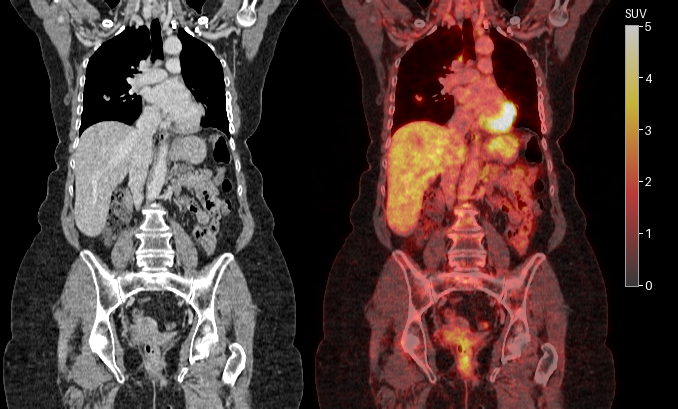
PET/CT with FDG, coronal view; left: CT; right: fused PET/CT.
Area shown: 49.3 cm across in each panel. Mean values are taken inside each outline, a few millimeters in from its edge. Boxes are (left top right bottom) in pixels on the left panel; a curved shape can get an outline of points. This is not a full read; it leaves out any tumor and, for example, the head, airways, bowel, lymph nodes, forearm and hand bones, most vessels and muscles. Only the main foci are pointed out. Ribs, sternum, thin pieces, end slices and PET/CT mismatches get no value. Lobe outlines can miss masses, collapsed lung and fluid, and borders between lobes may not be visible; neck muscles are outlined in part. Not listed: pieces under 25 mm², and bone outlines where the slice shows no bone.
The plane lies in the middle of the trunk.
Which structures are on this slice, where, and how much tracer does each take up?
[{"structure": "left adrenal gland", "location": "(169 169 172 181)"}, {"structure": "liver", "location": "(74 122 134 235) and (148 150 152 162)", "uptake": "SUVmean 2.8"}, {"structure": "left lower lobe", "location": "(200 107 228 136)", "uptake": "SUVmean 0.6, well below the liver"}, {"structure": "right lower lobe", "location": "(80 103 141 134)", "uptake": "SUVmean 0.6, well below the liver"}, {"structure": "right middle lobe", "location": "(84 86 140 110)", "uptake": "SUVmean 0.6, well below the liver"}, {"structure": "left upper lobe", "location": "(178 28 224 110)", "uptake": "SUVmean 0.5, well below the liver"}, {"structure": "right upper lobe", "location": "(84 26 149 98)", "uptake": "SUVmean 0.5, well below the liver"}, {"structure": "pancreas", "location": "(175 163 191 173)"}, {"structure": "stomach", "location": "(171 137 205 162)", "uptake": "SUVmean 2.8, similar to the liver"}, {"structure": "left thyroid lobe", "location": "(160 4 165 20)"}, {"structure": "right thyroid lobe", "location": "(143 4 149 16)"}, {"structure": "myocardium", "location": "outline 189,101 195,101 200,105 203,113 198,127 191,132 182,134 175,130 173,124 176,122 181,126 185,126 194,117 196,111", "uptake": "above SUV 5, the top of the scale"}, {"structure": "left atrium", "location": "(147 81 188 119)", "uptake": "SUVmean 1.9, below the liver"}, {"structure": "right atrium", "location": "(144 107 160 123)", "uptake": "SUVmean 1.7, below the liver"}, {"structure": "left ventricle", "location": "(175 101 195 125)", "uptake": "SUVmean 3.3, above the liver"}, {"structure": "aorta", "location": "(147 143 167 198) and (164 38 181 53)", "uptake": "SUVmean 1.9, below the liver"}, {"structure": "inferior vena cava", "location": "(129 113 158 207)", "uptake": "SUVmean 2.0, below the liver"}, {"structure": "portal and splenic vein", "location": "(173 165 177 168)"}, {"structure": "pulmonary artery", "location": "(136 69 165 83) and (166 58 179 72)", "uptake": "SUVmean 1.6, below the liver"}, {"structure": "right gluteus maximus", "location": "(57 310 71 354) and (70 390 79 404) and (62 356 70 376)"}, {"structure": "left gluteus medius", "location": "(218 261 252 342)", "uptake": "SUVmean 0.8"}, {"structure": "right gluteus medius", "location": "(62 257 92 325)", "uptake": "SUVmean 0.7"}, {"structure": "left gluteus minimus", "location": "(214 310 226 339)"}, {"structure": "right gluteus minimus", "location": "(92 306 94 314) and (87 326 89 331)"}, {"structure": "left psoas", "location": "(171 220 195 269)", "uptake": "SUVmean 0.8"}, {"structure": "left iliacus", "location": "(199 265 210 273)"}, {"structure": "right psoas", "location": "(112 227 133 265)", "uptake": "SUVmean 0.9"}, {"structure": "right iliacus", "location": "(100 259 105 265)"}, {"structure": "left ilium and acetabulum", "location": "(188 253 232 365)", "uptake": "SUVmean 1.1"}, {"structure": "left inferior pubic (ischiopubic) ramus and ischium", "location": "(178 368 187 382)"}, {"structure": "right ilium, acetabulum and ischium", "location": "outline 82,250 90,251 101,267 109,274 113,274 118,285 120,303 108,313 107,318 111,337 113,338 114,363 123,377 121,384 110,368 91,348 89,340 97,316 97,289 92,272 80,254", "uptake": "SUVmean 1.1"}, {"structure": "sacrum", "location": "(117 272 191 301)", "uptake": "SUVmean 1.5"}, {"structure": "left clavicle", "location": "(198 17 206 23)"}, {"structure": "right clavicle", "location": "(103 21 111 27)"}, {"structure": "left femur", "location": "(222 343 245 385) and (204 340 217 352)", "uptake": "SUVmean 0.6"}, {"structure": "left humerus", "location": "(236 0 256 25)", "uptake": "SUVmean 0.5"}, {"structure": "right humerus", "location": "(53 0 57 3)"}, {"structure": "vertebrae (parts of four levels)", "location": "(152 203 156 205) and (141 210 165 230) and (137 233 171 252) and (136 255 172 269)", "uptake": "SUVmean 1.5"}, {"structure": "right ribs", "location": "(115 26 123 35) and (94 43 99 50) and (82 58 87 67) and (80 77 85 85) and (78 94 81 100) and (77 105 81 113) and (75 120 80 128) and (73 139 77 147) and (70 159 73 166) and (68 186 71 194)"}, {"structure": "left ribs", "location": "(184 28 193 37) and (208 45 213 50) and (220 60 224 67) and (224 79 228 85) and (225 92 230 102) and (227 111 231 123) and (229 124 233 132) and (229 139 233 149) and (236 159 239 170) and (238 186 240 194)"}]